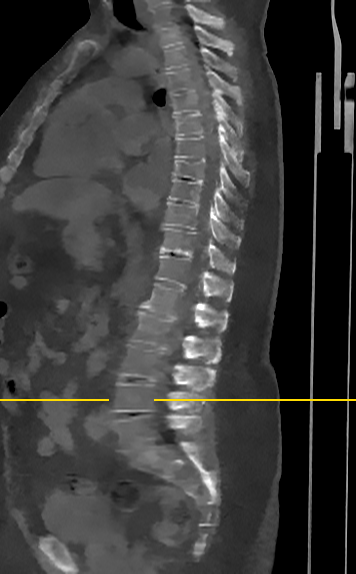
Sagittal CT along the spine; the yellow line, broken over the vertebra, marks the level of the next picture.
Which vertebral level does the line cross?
The line crosses the L4 vertebral body.
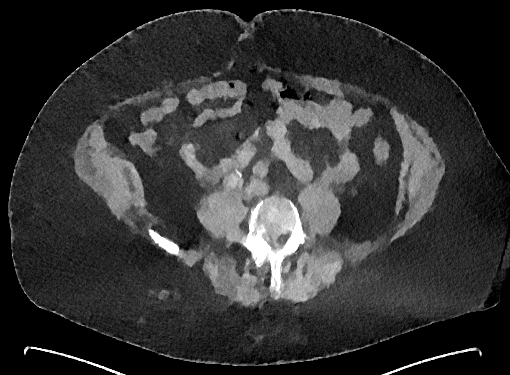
CT, axial slice, soft-tissue window.
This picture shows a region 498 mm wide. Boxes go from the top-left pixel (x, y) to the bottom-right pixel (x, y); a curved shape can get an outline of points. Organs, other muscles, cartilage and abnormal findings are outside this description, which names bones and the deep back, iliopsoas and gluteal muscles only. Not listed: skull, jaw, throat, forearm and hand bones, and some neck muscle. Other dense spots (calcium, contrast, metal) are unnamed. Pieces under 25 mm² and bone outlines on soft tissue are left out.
Part of L3 at (259, 251) to (266, 259). L4 at outline (270, 198) (285, 199) (295, 205) (304, 236) (304, 241) (300, 240) (295, 250) (282, 257) (276, 290) (271, 287) (273, 277) (269, 253) (260, 250) (254, 255) (252, 250) (236, 241) (227, 243) (228, 239) (247, 235) (254, 208). Right iliac bone: outline (141, 217) (148, 227) (183, 250) (184, 258) (170, 255) (154, 244) (142, 227). The left paraspinal muscles are at (284, 251) to (340, 299). The right paraspinal muscles are at (206, 255) to (269, 302). The left psoas muscle is at (299, 186) to (337, 233). Right psoas muscle: (201, 189) to (243, 238).